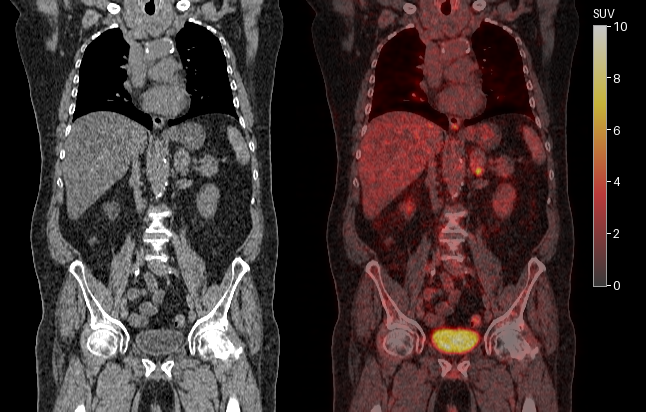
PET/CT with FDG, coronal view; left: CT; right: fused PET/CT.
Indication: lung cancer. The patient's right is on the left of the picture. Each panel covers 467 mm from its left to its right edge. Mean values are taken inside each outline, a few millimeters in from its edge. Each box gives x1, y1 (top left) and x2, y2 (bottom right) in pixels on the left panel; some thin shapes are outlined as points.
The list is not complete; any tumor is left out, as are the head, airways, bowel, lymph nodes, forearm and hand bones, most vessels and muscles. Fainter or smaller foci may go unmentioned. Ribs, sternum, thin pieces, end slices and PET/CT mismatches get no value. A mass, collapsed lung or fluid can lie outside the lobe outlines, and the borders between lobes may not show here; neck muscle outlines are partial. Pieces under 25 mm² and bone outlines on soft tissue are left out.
The plane lies in the middle of the trunk.
[{"structure": "left adrenal gland", "location": "x1=174 y1=159 x2=187 y2=175"}, {"structure": "urinary bladder", "location": "x1=135 y1=330 x2=182 y2=353", "uptake": "peak SUV 9.4 in this picture"}, {"structure": "left kidney", "location": "x1=195 y1=184 x2=219 y2=218", "uptake": "SUVmean 2.2"}, {"structure": "liver", "location": "x1=63 y1=112 x2=137 y2=218 and x1=143 y1=131 x2=146 y2=145", "uptake": "SUVmean 2.3"}, {"structure": "left lower lobe", "location": "outline 202,107 228,107 229,109 234,109 237,119 229,113 211,111 210,113 201,113 200,115 188,117 180,123 169,124 169,120 178,120 191,109 201,109"}, {"structure": "right lower lobe", "location": "outline 126,103 131,103 136,110 149,116 150,128 115,109 98,109 101,107 117,107 and x1=74 y1=112 x2=83 y2=119"}, {"structure": "right middle lobe", "location": "x1=74 y1=84 x2=129 y2=113", "uptake": "SUVmean 0.7"}, {"structure": "left upper lobe", "location": "x1=176 y1=22 x2=232 y2=108", "uptake": "SUVmean 0.7"}, {"structure": "right upper lobe", "location": "x1=77 y1=28 x2=128 y2=95", "uptake": "SUVmean 0.7"}, {"structure": "pancreas", "location": "x1=195 y1=157 x2=217 y2=175", "uptake": "SUVmean 1.6"}, {"structure": "spleen", "location": "x1=226 y1=127 x2=248 y2=164", "uptake": "SUVmean 1.9"}, {"structure": "stomach", "location": "x1=169 y1=122 x2=204 y2=149", "uptake": "SUVmean 1.8"}, {"structure": "left thyroid lobe", "location": "x1=145 y1=13 x2=159 y2=23"}, {"structure": "right thyroid lobe", "location": "x1=140 y1=11 x2=144 y2=23"}, {"structure": "left atrium", "location": "x1=141 y1=84 x2=181 y2=113", "uptake": "SUVmean 1.6"}, {"structure": "aorta", "location": "x1=150 y1=139 x2=168 y2=196 and x1=145 y1=39 x2=172 y2=59", "uptake": "SUVmean 1.8"}, {"structure": "left iliac artery", "location": "x1=163 y1=264 x2=176 y2=274 and x1=185 y1=294 x2=192 y2=308"}, {"structure": "right iliac artery", "location": "x1=131 y1=264 x2=138 y2=276 and x1=120 y1=296 x2=125 y2=308"}, {"structure": "left iliac vein", "location": "x1=148 y1=260 x2=165 y2=274 and x1=188 y1=309 x2=195 y2=321", "uptake": "SUVmean 1.5"}, {"structure": "right common iliac vein", "location": "x1=136 y1=251 x2=142 y2=265"}, {"structure": "right iliac vein", "location": "x1=120 y1=307 x2=128 y2=317"}, {"structure": "inferior vena cava", "location": "x1=130 y1=125 x2=143 y2=211", "uptake": "SUVmean 2.1"}, {"structure": "portal and splenic vein", "location": "x1=199 y1=155 x2=210 y2=162"}, {"structure": "pulmonary artery", "location": "x1=147 y1=60 x2=175 y2=80", "uptake": "SUVmean 1.4"}, {"structure": "left gluteus medius", "location": "x1=240 y1=273 x2=258 y2=332", "uptake": "SUVmean 0.9"}, {"structure": "right gluteus medius", "location": "x1=56 y1=279 x2=74 y2=327", "uptake": "SUVmean 0.9"}, {"structure": "left gluteus minimus", "location": "x1=230 y1=290 x2=243 y2=334", "uptake": "SUVmean 0.8"}, {"structure": "right gluteus minimus", "location": "x1=74 y1=283 x2=86 y2=329", "uptake": "SUVmean 0.8"}, {"structure": "left iliopsoas", "location": "x1=176 y1=232 x2=231 y2=315 and x1=218 y1=367 x2=224 y2=377", "uptake": "SUVmean 0.9"}, {"structure": "right iliopsoas", "location": "x1=85 y1=238 x2=132 y2=317 and x1=87 y1=360 x2=97 y2=374", "uptake": "SUVmean 0.9"}, {"structure": "left ilium and acetabulum", "location": "outline 235,257 239,257 245,262 248,266 248,271 244,272 240,277 231,294 225,315 227,320 226,329 209,330 200,340 195,341 194,351 190,353 188,333 199,318 207,315 212,310 219,298 230,286 232,260", "uptake": "SUVmean 1.3"}, {"structure": "left pubic bone", "location": "x1=161 y1=360 x2=172 y2=377", "uptake": "SUVmean 1.7"}, {"structure": "right ilium and acetabulum", "location": "outline 74,260 81,260 85,282 101,308 107,315 118,320 128,333 129,344 123,353 120,351 120,343 117,340 115,342 111,334 92,329 90,325 91,313 84,299 84,292 79,281 69,271 70,264", "uptake": "SUVmean 1.5"}, {"structure": "right pubic bone", "location": "x1=141 y1=360 x2=154 y2=377", "uptake": "SUVmean 1.7"}, {"structure": "left clavicle", "location": "x1=177 y1=0 x2=189 y2=10", "uptake": "SUVmean 0.9"}, {"structure": "right clavicle", "location": "x1=107 y1=4 x2=118 y2=14"}, {"structure": "left femur", "location": "x1=198 y1=330 x2=241 y2=364 and x1=226 y1=395 x2=239 y2=411", "uptake": "SUVmean 0.7"}, {"structure": "right femur", "location": "x1=87 y1=330 x2=116 y2=355 and x1=74 y1=403 x2=84 y2=411", "uptake": "SUVmean 0.8"}, {"structure": "vertebrae (parts of two levels)", "location": "x1=145 y1=213 x2=170 y2=235 and outline 161,238 162,240 167,241 161,243 157,254 159,255 162,253 166,259 161,259 160,257 145,257 146,255 156,255 157,251 151,242 143,240 160,240"}, {"structure": "right ribs", "location": "x1=107 y1=24 x2=115 y2=29 and x1=93 y1=32 x2=99 y2=38 and x1=82 y1=45 x2=85 y2=51 and x1=76 y1=60 x2=79 y2=66 and x1=74 y1=75 x2=78 y2=83 and x1=72 y1=88 x2=76 y2=96 and x1=69 y1=105 x2=74 y2=113 and x1=66 y1=125 x2=69 y2=136 and x1=60 y1=150 x2=64 y2=158 and x1=58 y1=178 x2=61 y2=186"}, {"structure": "left ribs", "location": "x1=190 y1=19 x2=198 y2=23 and x1=208 y1=26 x2=214 y2=33 and x1=219 y1=37 x2=223 y2=44 and x1=224 y1=51 x2=227 y2=57 and x1=227 y1=66 x2=230 y2=74 and x1=230 y1=81 x2=234 y2=89 and x1=233 y1=97 x2=237 y2=108 and x1=239 y1=116 x2=243 y2=126 and x1=249 y1=142 x2=253 y2=149 and x1=253 y1=169 x2=256 y2=179 and x1=251 y1=197 x2=253 y2=203"}]
Focal uptake in the left adrenal gland, at x1=178 y1=167 x2=185 y2=175: peak SUV 7.2 in this picture.